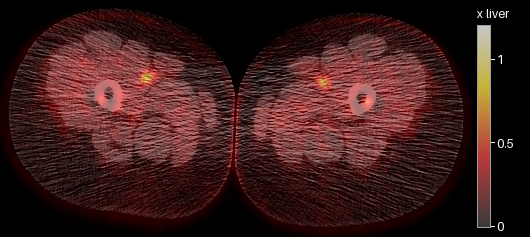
18F-FDG PET/CT, axial view; PET fused with CT.
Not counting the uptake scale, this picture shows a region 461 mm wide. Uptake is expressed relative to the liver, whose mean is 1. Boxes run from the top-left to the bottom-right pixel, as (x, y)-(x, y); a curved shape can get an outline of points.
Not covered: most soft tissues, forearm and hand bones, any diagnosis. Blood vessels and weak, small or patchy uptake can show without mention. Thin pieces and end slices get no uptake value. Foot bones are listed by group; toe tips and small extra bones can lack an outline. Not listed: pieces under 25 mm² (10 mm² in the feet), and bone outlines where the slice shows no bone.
The slice passes through the thighs.
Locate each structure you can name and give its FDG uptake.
Outlined structures:
- Left femur: (347, 83)-(376, 115); mean uptake 0.3 times the liver's
- Right femur: (94, 79)-(122, 111); mean uptake 0.3 times the liver's